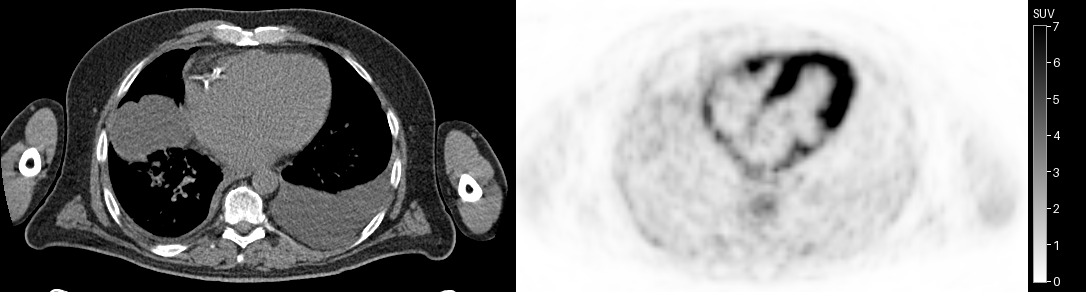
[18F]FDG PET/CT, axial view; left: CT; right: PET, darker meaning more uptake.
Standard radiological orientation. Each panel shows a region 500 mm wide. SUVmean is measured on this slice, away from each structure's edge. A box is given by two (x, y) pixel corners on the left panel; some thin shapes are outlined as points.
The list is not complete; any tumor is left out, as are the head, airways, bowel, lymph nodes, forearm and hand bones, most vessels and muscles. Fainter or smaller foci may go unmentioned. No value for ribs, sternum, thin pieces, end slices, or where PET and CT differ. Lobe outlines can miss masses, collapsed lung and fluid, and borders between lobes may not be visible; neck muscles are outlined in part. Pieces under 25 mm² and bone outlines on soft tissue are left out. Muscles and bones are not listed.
The slice passes through the chest.
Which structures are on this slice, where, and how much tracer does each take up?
[{"structure": "left lower lobe", "location": "(281, 99)-(390, 193)"}, {"structure": "right lower lobe", "location": "(109, 147)-(222, 236)"}, {"structure": "right middle lobe", "location": "(120, 47)-(196, 106)"}, {"structure": "left upper lobe", "location": "(320, 48)-(379, 113)", "uptake": "SUVmean about 1.6"}, {"structure": "myocardium", "location": "outline (298, 57) (313, 57) (327, 67) (331, 98) (319, 129) (300, 146) (283, 150) (280, 145) (294, 138) (314, 117) (321, 93) (317, 71) (308, 66) (297, 67) (265, 97) (251, 101) (243, 110) (243, 102) (275, 71)", "uptake": "over SUV 7, where the scale ends"}, {"structure": "left atrium", "location": "(215, 119)-(279, 166)", "uptake": "SUVmean about 1.4"}, {"structure": "right atrium", "location": "(184, 74)-(239, 141)", "uptake": "SUVmean about 1.9"}, {"structure": "left ventricle", "location": "(244, 67)-(320, 144)", "uptake": "SUVmean about 2.0"}, {"structure": "right ventricle", "location": "(218, 50)-(299, 104)", "uptake": "SUVmean about 4.0"}, {"structure": "aorta", "location": "(252, 168)-(277, 193)", "uptake": "SUVmean about 1.7"}]